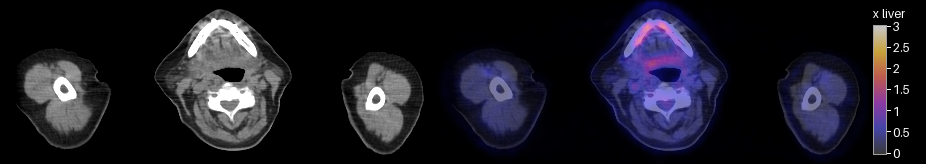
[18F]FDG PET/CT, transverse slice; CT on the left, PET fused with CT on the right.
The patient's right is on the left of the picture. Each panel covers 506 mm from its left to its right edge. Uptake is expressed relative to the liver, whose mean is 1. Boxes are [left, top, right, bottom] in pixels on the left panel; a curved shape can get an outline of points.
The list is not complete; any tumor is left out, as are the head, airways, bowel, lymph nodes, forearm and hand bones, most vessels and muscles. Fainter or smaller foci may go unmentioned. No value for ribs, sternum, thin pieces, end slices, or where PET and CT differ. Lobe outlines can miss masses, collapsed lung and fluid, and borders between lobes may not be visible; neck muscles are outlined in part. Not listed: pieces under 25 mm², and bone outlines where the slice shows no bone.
Level of the middle cervical spine.
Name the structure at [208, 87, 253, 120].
Cervical vertebra.
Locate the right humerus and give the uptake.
At [53, 76, 74, 100]; mean uptake 0.2 times the liver's.
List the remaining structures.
Left humerus: [366, 86, 384, 109]; mean uptake 0.2 times the liver's
There is a focus of increased uptake at the level of the middle of the neck, over 4 cm in front of the spine (peak uptake 1.7 times the liver's mean), at [207, 24, 214, 33].